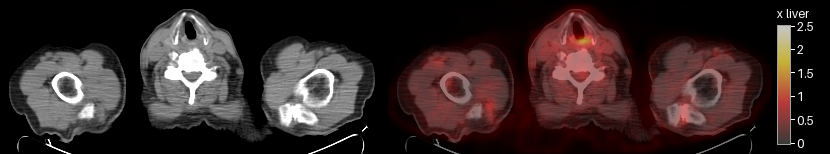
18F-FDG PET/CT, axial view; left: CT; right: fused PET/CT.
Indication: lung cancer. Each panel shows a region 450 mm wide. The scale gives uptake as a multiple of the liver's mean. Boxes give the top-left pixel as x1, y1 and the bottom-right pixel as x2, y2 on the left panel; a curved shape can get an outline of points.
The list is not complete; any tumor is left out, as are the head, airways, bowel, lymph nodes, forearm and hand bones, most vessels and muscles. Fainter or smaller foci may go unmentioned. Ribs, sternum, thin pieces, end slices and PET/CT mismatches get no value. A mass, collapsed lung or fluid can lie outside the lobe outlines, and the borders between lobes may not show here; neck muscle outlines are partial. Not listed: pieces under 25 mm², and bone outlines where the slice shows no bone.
The slice passes through the middle of the neck.
Outlined structures:
Left deep back muscles (part): x1=197 y1=85 x2=214 y2=103; mean uptake 0.4 times the liver's
Right deep back muscles (part): x1=166 y1=86 x2=184 y2=104; mean uptake 0.5 times the liver's
Left clavicle: x1=282 y1=105 x2=291 y2=122
Left humerus: x1=297 y1=69 x2=333 y2=107; mean uptake 0.1 times the liver's
Right humerus: x1=52 y1=72 x2=82 y2=103; mean uptake 0.3 times the liver's
Left scapula: x1=291 y1=103 x2=315 y2=122; mean uptake 0.4 times the liver's
Right scapula: x1=83 y1=107 x2=91 y2=115
Cervical vertebrae (parts of two levels): x1=181 y1=50 x2=200 y2=60 and outline 180,56 190,65 197,64 201,57 206,68 216,67 215,77 203,80 195,88 192,103 189,102 190,88 181,79 168,78 165,75 169,66 176,69 179,67